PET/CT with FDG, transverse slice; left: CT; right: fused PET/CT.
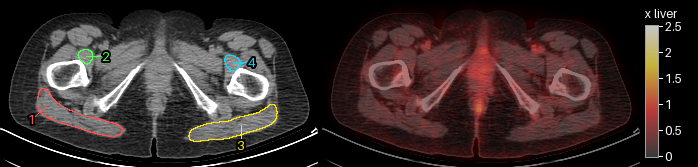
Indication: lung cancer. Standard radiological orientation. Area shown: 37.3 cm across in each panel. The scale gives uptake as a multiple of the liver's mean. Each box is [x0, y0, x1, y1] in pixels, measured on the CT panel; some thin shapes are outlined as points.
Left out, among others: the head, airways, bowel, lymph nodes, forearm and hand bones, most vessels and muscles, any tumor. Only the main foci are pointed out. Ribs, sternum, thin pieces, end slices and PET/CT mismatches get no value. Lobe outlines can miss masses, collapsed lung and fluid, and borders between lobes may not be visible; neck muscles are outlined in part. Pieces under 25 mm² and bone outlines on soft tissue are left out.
The slice passes through the pelvis.
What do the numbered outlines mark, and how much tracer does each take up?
1: right gluteus maximus, mean uptake 0.3 times the liver's
2: right iliopsoas
3: left gluteus maximus, mean uptake 0.2 times the liver's
4: left iliopsoas
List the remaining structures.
Left inferior pubic (ischiopubic) ramus and ischium: outline 173,64 181,68 216,104 212,114 198,104
Right inferior pubic (ischiopubic) ramus and ischium: outline 137,67 139,67 137,71 116,101 105,111 101,111 94,104 94,100 110,93
Left femur: [228, 68, 269, 100]; mean uptake 0.3 times the liver's
Right femur: [45, 60, 87, 90]; mean uptake 0.3 times the liver's